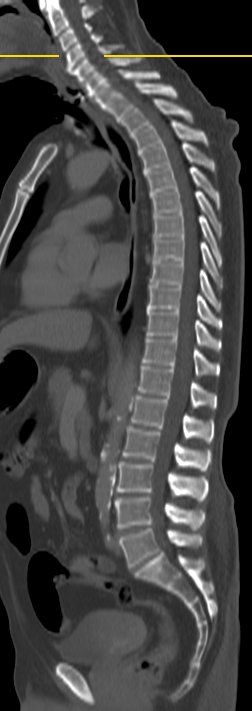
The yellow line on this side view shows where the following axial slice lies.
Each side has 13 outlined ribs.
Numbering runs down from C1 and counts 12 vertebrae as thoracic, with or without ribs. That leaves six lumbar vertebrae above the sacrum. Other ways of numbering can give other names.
The slice is at C4.
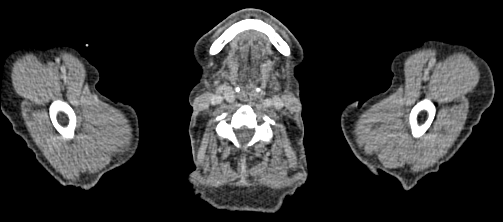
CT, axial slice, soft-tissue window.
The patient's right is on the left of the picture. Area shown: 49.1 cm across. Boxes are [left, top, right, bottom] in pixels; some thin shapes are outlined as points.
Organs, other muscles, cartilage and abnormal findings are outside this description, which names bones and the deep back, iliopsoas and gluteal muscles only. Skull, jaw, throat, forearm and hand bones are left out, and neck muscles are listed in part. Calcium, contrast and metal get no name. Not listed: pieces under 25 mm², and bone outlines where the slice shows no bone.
[{"structure": "C4 vertebra", "location": "[233, 107, 255, 126]"}, {"structure": "part of C5", "location": "[249, 119, 272, 146] and [216, 121, 238, 146]"}, {"structure": "left humerus", "location": "[409, 99, 434, 137]"}, {"structure": "right humerus", "location": "[50, 100, 75, 139]"}, {"structure": "left deep back muscles (part)", "location": "[252, 165, 267, 177]"}]